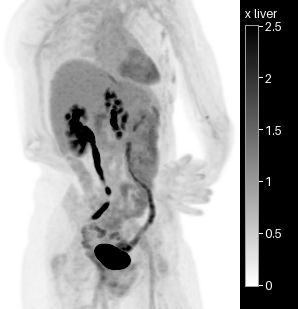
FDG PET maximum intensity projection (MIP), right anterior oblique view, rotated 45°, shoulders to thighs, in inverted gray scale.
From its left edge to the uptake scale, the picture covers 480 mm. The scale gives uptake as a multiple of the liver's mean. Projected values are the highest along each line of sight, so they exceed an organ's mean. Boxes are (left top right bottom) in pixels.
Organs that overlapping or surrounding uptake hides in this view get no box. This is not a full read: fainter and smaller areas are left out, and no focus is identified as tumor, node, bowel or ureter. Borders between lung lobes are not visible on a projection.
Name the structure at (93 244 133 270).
Urinary bladder, peak over 2.5 x liver, where the scale ends.
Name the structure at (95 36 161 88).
Heart, peak uptake 1.7 times the liver's mean.
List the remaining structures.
Left kidney: (100 84 137 149); peak over 2.5 x liver, where the scale ends
Right kidney: (60 100 98 160); peak over 2.5 x liver, where the scale ends
Liver: (49 60 154 159); projected value about 1.1 x the liver's mean
Further increased uptake at (91 201 109 219), (119 244 132 252) and (104 186 111 194) (highest among them: peak over 2.5 x liver, where the scale ends) lies outside the named organs, though on this projection it may overlap them. There is also increased uptake at (92 148 104 180) on this projection (peak over 2.5 x liver, where the scale ends).